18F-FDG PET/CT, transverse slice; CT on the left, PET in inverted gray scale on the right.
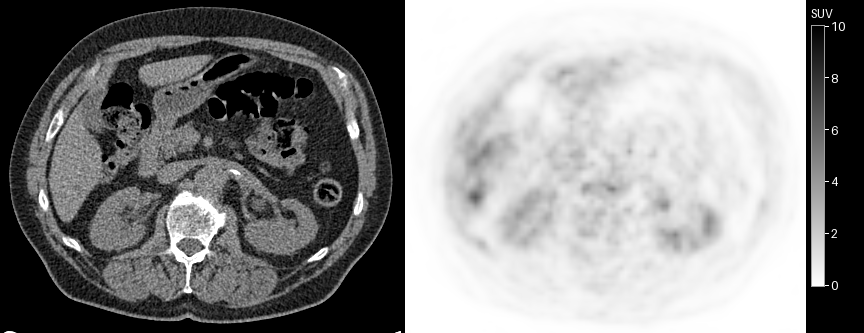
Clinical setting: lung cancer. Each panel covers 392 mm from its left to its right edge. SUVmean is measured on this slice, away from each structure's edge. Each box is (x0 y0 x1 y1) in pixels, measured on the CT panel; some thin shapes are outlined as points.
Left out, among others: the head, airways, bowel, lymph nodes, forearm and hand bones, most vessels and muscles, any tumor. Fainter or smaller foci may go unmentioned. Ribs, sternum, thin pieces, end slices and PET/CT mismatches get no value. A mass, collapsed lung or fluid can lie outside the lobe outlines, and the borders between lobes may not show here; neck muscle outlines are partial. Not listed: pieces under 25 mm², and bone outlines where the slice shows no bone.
Abdominal level.
Anatomy and uptake:
- Gallbladder: (78 92 100 131); SUVmean 2.2
- Left kidney: (244 198 317 254); SUVmean 2.7
- Right kidney: (90 187 145 249); SUVmean 2.6
- Liver: (49 107 102 220) and (138 55 211 85) and (93 66 114 91); SUVmean 2.3
- Pancreas: (158 124 192 157); SUVmean 1.8
- Stomach: outline 240,52 254,55 259,60 216,83 199,106 172,122 156,114 153,95 161,87 194,77 227,53; SUVmean 1.6
- Aorta: (195 166 228 189); SUVmean 2.2
- Inferior vena cava: (156 161 188 183); SUVmean 2.0
- Left deep back muscles: (195 263 271 303); SUVmean 0.8
- Right deep back muscles: (109 261 183 297); SUVmean 0.7
- Left psoas: (221 221 237 249)
- Right psoas: (152 217 163 245)
- Vertebra: (166 196 215 293); SUVmean 1.9
- Right ribs: (47 110 62 139) and (39 189 46 208) and (63 237 78 249)
- Left ribs: (347 120 359 137) and (355 192 362 213) and (309 247 326 260)
Increased uptake in or close to the left kidney lies at (302 217 305 231); peak SUV 4.4 in this picture.
There is increased uptake at (66 143 85 165) and (63 185 77 204) (highest among them: peak SUV 6.5 in this picture).